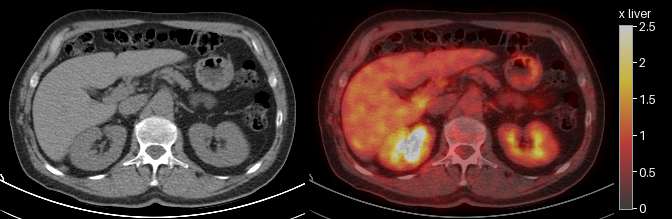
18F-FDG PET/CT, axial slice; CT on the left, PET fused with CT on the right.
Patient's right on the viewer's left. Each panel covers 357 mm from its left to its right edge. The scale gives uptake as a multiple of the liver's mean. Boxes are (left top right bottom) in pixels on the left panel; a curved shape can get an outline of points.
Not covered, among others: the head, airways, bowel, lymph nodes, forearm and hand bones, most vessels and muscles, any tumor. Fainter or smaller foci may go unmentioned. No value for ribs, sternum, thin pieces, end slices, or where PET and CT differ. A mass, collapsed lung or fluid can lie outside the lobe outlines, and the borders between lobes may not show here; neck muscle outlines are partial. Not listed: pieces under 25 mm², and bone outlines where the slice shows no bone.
Abdominal level.
Anatomy and uptake:
Left adrenal gland: (180 103 192 112)
Left kidney: (189 122 248 166); mean uptake 1.2 times the liver's
Right kidney: (70 126 125 170); mean uptake 1.8 times the liver's
Liver: (33 49 186 159); mean uptake on this slice 1.1 times the whole liver's mean
Pancreas: (155 68 191 89)
Stomach: (196 55 233 89); mean uptake 0.7 times the liver's
Aorta: (151 91 173 113); mean uptake 0.7 times the liver's
Inferior vena cava: (119 95 143 115); mean uptake 0.6 times the liver's
Portal and splenic vein: (111 87 128 98) and (162 77 172 82)
Left deep back muscles: (159 167 215 196); mean uptake 0.3 times the liver's
Right deep back muscles: (91 168 149 194); mean uptake 0.5 times the liver's
Left psoas: (176 141 181 153)
Right psoas: (132 141 135 149)
Vertebra: outline 152,117 166,120 175,127 175,138 169,152 186,165 169,166 159,163 154,173 154,184 151,183 154,170 151,163 124,164 133,159 141,149 136,126; mean uptake 0.7 times the liver's
Right ribs: (46 165 61 175) and (90 175 104 179)
Left ribs: (277 112 281 125) and (247 164 260 173) and (216 177 227 178)
Increased uptake in or close to the right kidney lies at (83 127 116 161); peak above 2.5 times the liver's mean, the top of the scale.